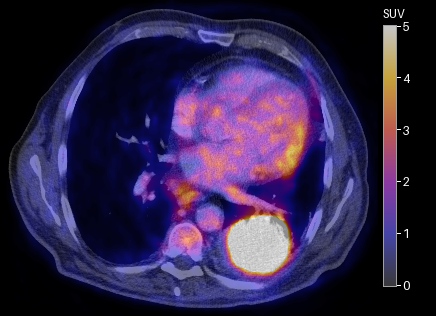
[18F]FDG PET/CT, transverse slice; PET fused with CT.
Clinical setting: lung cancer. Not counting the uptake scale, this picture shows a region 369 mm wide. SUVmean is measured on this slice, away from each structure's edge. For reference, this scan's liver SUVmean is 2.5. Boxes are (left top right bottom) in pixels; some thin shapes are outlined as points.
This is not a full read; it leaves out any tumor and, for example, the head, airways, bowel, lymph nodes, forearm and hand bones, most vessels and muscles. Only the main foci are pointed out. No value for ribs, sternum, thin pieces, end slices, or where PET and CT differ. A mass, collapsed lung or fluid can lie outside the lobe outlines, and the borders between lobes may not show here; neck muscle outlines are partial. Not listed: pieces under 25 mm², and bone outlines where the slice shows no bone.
Thoracic level.
Left lower lobe outline 272,181 297,193 322,190 302,239 291,252 291,233 281,212 267,211 267,203 249,192 250,187 and outline 223,201 254,209 234,220 225,233 226,257 238,269 226,265 221,254 221,238 226,220 and (246 273 262 276): SUVmean about 0.9, well below the liver. The right lower lobe is at (69 172 177 263), SUVmean about 0.4, well below the liver. The right middle lobe is at (70 39 219 172), SUVmean about 0.4, well below the liver. The left upper lobe is at (273 140 323 192) and (314 100 322 122), SUVmean about 0.6, well below the liver. Right upper lobe at (101 36 179 62) and (67 136 95 188). The myocardium is at outline 283,80 299,86 308,98 308,135 302,154 291,168 280,174 261,174 257,171 258,166 282,160 294,145 300,128 300,101 293,91 281,89 252,119 241,119 232,114 232,110 267,84, SUVmean about 2.5, similar to the liver. Left atrium (184 140 256 186): SUVmean about 2.1, below the liver. Right atrium, (169 86 208 139), SUVmean about 1.9, below the liver. The left ventricle is at (226 90 300 166), SUVmean about 2.3, similar to the liver. Right ventricle, (204 63 283 109), SUVmean about 1.5, below the liver. Aorta, (195 204 220 231) and (206 113 225 140), SUVmean about 1.9, below the liver. Left deep back muscles, (184 278 225 297), SUVmean about 0.6. The right deep back muscles are at (138 272 172 292), SUVmean about 0.5. Left scapula: (326 180 352 229). Right scapula: outline 35,155 40,165 45,198 57,215 59,223 55,220 42,197 39,178 30,163 31,158. Sternum at (198 29 234 45). Vertebrae (parts of two levels), (167 223 202 260) and (161 264 202 279) and (175 287 179 294), SUVmean about 2.3. Right ribs at (135 29 139 37) and (66 78 83 117) and (58 146 66 174) and (61 196 77 240) and (116 259 162 273). Left ribs at (280 47 300 66) and (321 98 333 140) and (324 160 331 186) and (306 210 320 242) and outline 204,265 214,274 227,279 262,285 256,288 227,286 210,275.
An area of increased uptake lies in the chest, left of the midline, next to the left lower lobe, covering (227 214 290 274); peak over SUV 5, where the scale ends. A focus of increased uptake lies in the chest, near the midline, at (179 188 193 199); peak SUV 3.8 in this picture.